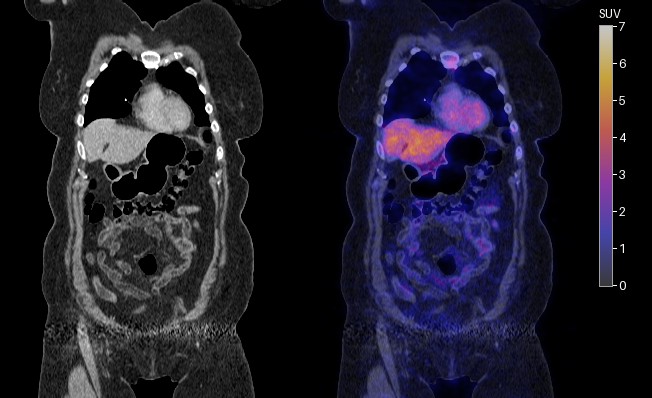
FDG PET/CT, coronal view; left: CT; right: fused PET/CT.
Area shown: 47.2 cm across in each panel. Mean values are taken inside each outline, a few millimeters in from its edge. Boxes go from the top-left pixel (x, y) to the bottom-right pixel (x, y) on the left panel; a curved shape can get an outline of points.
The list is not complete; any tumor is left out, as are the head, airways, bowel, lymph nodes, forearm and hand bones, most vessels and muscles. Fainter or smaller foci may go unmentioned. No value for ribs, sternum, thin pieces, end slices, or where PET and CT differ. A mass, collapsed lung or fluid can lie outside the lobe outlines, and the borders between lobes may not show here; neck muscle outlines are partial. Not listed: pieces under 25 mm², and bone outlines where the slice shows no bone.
The plane lies in the front part of the trunk.
Liver (83, 118) to (155, 164): SUVmean about 3.5. Right middle lobe, (85, 79) to (139, 123), SUVmean about 0.6, well below the liver. The left upper lobe is at outline (173, 64) (176, 64) (186, 75) (190, 75) (196, 84) (197, 91) (201, 94) (202, 102) (204, 103) (207, 125) (202, 127) (196, 125) (194, 121) (195, 115) (190, 105) (177, 91) (158, 80) (156, 71) (169, 68), SUVmean about 0.6, well below the liver. The right upper lobe is at (99, 53) to (145, 83), SUVmean about 0.6, well below the liver. Stomach (104, 133) to (185, 200): SUVmean about 0.3, well below the liver. The myocardium is at (163, 98) to (190, 130). The left ventricle is at (170, 105) to (185, 127), SUVmean about 2.9, below the liver. Right ventricle, (137, 84) to (171, 132), SUVmean about 2.2, below the liver. The sternum is at (141, 51) to (159, 68). The right ribs are at (112, 49) to (120, 53) and (100, 64) to (106, 70) and (87, 81) to (93, 85) and (82, 94) to (87, 104) and (78, 116) to (83, 127) and (78, 143) to (84, 159). Left ribs at (174, 53) to (181, 57) and (184, 68) to (195, 76) and (198, 86) to (204, 95) and (205, 103) to (211, 114) and (211, 122) to (218, 132) and (217, 146) to (221, 159).